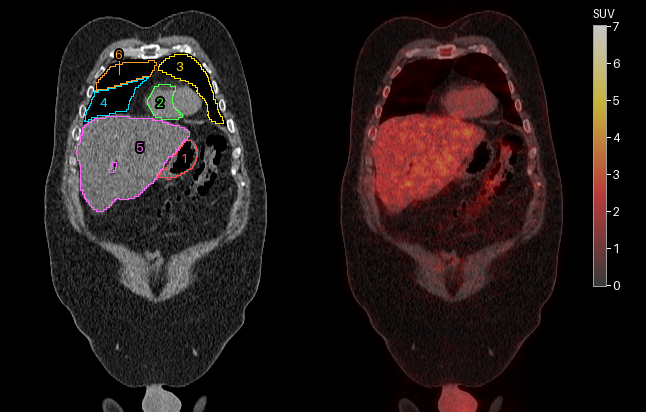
18F-FDG PET/CT, coronal slice; CT on the left, PET fused with CT on the right.
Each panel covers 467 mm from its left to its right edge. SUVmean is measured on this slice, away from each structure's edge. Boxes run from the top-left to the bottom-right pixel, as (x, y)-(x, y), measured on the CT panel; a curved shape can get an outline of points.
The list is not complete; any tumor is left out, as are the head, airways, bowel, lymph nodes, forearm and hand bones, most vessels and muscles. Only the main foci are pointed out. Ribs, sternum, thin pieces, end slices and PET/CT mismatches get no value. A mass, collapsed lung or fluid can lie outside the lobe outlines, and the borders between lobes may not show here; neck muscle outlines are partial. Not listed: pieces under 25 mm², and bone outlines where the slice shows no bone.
The plane lies in the front part of the trunk.
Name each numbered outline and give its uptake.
1: stomach, SUVmean about 0.4
2: right ventricle, SUVmean about 1.4
3: left upper lobe, SUVmean about 0.4
4: right middle lobe, SUVmean about 0.4
5: liver, SUVmean about 2.3
6: right upper lobe, SUVmean about 0.4
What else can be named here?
Myocardium: (173, 86)-(201, 115); SUVmean about 1.3
Left ventricle: (182, 94)-(194, 108)
Sternum: (140, 45)-(160, 59)
Right ribs: (97, 67)-(103, 76) and (88, 86)-(93, 96) and (80, 107)-(84, 117) and (73, 127)-(79, 138)
Left ribs: (188, 47)-(193, 55) and (203, 64)-(209, 72) and (212, 81)-(215, 93) and (218, 99)-(223, 111) and (226, 120)-(232, 132) and (236, 148)-(239, 151)